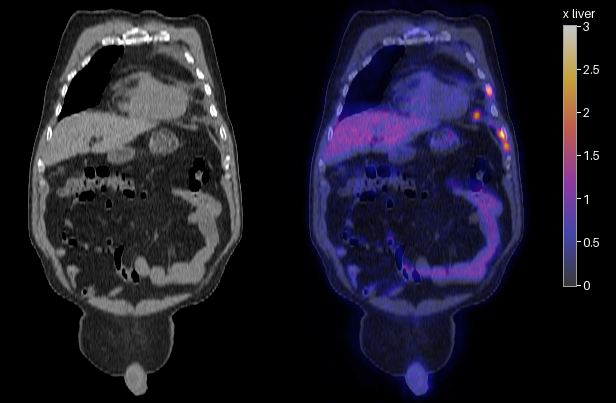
18F-FDG PET/CT, coronal reformat; CT on the left, PET fused with CT on the right.
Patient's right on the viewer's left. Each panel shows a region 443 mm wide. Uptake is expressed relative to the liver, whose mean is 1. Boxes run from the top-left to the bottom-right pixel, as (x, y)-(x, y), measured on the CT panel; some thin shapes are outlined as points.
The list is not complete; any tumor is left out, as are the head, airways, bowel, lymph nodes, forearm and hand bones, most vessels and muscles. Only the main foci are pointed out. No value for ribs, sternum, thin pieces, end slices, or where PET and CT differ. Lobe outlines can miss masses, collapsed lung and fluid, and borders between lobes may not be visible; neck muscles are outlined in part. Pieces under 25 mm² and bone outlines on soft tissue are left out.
The plane lies in the front part of the trunk.
Anatomy and uptake:
Liver: (45, 112)-(154, 165); here 0.9 times the whole liver's mean
Right middle lobe: (59, 81)-(105, 118); mean uptake 0.2 times the liver's
Right upper lobe: (72, 47)-(123, 83); mean uptake 0.2 times the liver's
Stomach: (149, 128)-(178, 152) and (108, 147)-(134, 165); mean uptake 0.5 times the liver's
Myocardium: (155, 87)-(188, 121); mean uptake 0.4 times the liver's
Left ventricle: (165, 94)-(182, 115); mean uptake 0.5 times the liver's
Right ventricle: (118, 72)-(165, 121); mean uptake 0.6 times the liver's
Sternum: (122, 28)-(148, 43)
Right ribs: (82, 56)-(89, 65) and (68, 72)-(74, 80) and (62, 84)-(66, 96) and (56, 106)-(61, 115) and (47, 128)-(50, 140) and (38, 159)-(41, 165)
Left ribs: (185, 53)-(192, 61) and (197, 69)-(202, 77) and (205, 84)-(209, 93) and (210, 106)-(216, 115) and (220, 128)-(225, 140)
There is a focus of increased uptake at the edge of a left rib (peak uptake 2.9 times the liver's mean), at (218, 131)-(223, 136). There is a focus of increased uptake in a left rib (peak uptake 2.2 times the liver's mean), at (207, 87)-(208, 90).
There is also increased uptake at (224, 141)-(226, 149) (peak uptake 2.5 times the liver's mean).